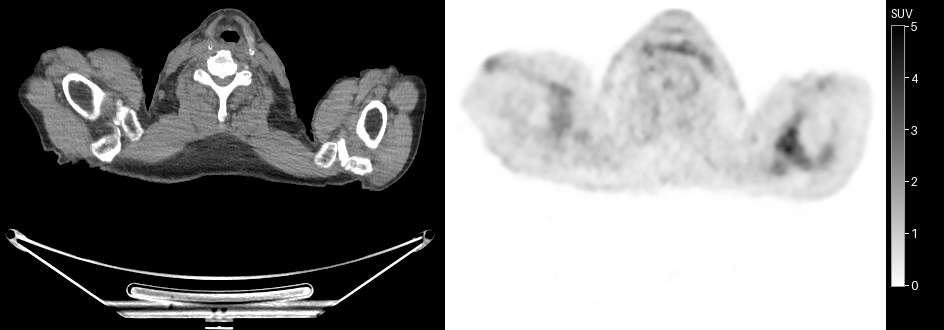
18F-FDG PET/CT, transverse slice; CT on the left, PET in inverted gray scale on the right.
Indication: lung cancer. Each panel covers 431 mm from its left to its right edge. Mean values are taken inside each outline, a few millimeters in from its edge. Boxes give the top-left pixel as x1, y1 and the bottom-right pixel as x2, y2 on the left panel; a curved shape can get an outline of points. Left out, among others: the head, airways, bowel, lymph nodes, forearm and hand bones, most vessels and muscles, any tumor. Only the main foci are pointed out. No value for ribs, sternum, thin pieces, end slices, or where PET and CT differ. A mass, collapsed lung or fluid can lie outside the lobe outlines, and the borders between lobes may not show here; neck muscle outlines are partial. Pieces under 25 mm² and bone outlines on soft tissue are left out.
Level of the middle cervical spine.
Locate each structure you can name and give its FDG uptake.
On this slice:
Left paraspinal muscles (part): x1=232 y1=115 x2=245 y2=130
Right paraspinal muscles (part): x1=196 y1=109 x2=209 y2=125
Left clavicle: x1=316 y1=143 x2=336 y2=165; mean SUV 1.4
Right clavicle: x1=120 y1=108 x2=141 y2=138; mean SUV 1.4
Left humerus: x1=356 y1=100 x2=386 y2=148; mean SUV 0.7
Right humerus: x1=62 y1=73 x2=103 y2=118; mean SUV 0.8
Left scapula: x1=336 y1=138 x2=370 y2=174; mean SUV 2.5
Right scapula: x1=91 y1=101 x2=122 y2=160; mean SUV 1.2
Cervical vertebrae (parts of two levels): x1=207 y1=51 x2=235 y2=75 and outline 196,70 203,71 222,88 229,85 240,72 249,71 250,81 237,84 227,94 226,114 222,121 218,118 218,93 210,84 195,79; mean SUV 1.4
There is a focus of increased uptake in the left arm or shoulder (SUV up to 3.8 here), at x1=342 y1=129 x2=349 y2=140.